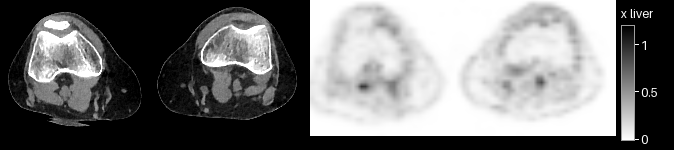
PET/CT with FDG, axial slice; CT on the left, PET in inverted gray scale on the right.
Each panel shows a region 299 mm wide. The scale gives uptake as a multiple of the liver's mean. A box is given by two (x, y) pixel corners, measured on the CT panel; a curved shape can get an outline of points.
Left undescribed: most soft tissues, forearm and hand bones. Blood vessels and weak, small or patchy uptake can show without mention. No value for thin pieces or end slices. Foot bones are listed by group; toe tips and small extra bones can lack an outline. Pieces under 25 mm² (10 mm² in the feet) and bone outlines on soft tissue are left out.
At or near the knees.
| Structure | Location | Uptake |
|---|---|---|
| left femur | (201, 23)-(272, 75) | mean uptake 0.1 times the liver's |
| right femur | (29, 29)-(101, 82) | mean uptake 0.1 times the liver's |
| right patella | (43, 17)-(69, 30) | - |